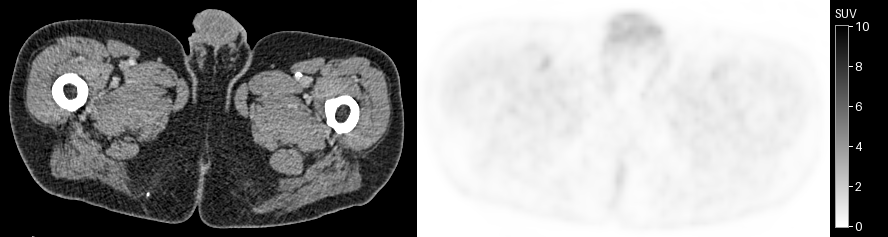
18F-FDG PET/CT, transverse slice; left: CT; right: PET, darker meaning more uptake.
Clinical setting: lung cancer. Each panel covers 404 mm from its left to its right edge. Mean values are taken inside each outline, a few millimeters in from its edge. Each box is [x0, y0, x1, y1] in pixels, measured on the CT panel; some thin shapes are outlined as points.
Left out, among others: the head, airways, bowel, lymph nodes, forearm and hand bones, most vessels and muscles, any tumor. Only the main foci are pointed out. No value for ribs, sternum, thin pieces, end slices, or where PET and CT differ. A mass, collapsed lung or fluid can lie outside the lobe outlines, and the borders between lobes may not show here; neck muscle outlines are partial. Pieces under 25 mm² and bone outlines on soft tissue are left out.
Upper thighs.
[{"structure": "left gluteus maximus", "location": "[286, 153, 354, 201]", "uptake": "SUVmean about 0.5"}, {"structure": "right gluteus maximus", "location": "[60, 134, 124, 183]", "uptake": "SUVmean about 0.5"}, {"structure": "left femur", "location": "[325, 95, 359, 133]", "uptake": "SUVmean about 0.5"}, {"structure": "right femur", "location": "[52, 73, 88, 110]", "uptake": "SUVmean about 0.6"}]